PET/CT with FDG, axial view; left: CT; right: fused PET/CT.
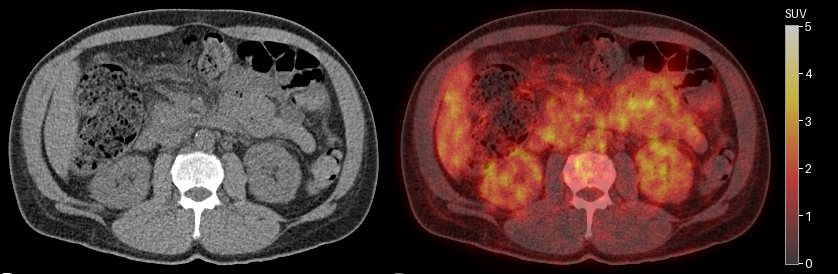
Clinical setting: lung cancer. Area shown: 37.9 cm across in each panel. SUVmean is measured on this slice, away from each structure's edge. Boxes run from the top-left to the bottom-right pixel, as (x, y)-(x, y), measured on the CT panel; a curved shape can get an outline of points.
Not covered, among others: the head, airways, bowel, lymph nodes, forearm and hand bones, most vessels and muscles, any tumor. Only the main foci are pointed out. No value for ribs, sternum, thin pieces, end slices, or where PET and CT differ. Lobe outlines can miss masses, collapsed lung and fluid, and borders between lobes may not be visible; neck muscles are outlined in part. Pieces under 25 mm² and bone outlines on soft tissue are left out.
Abdomen.
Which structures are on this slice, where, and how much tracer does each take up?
| Structure | Location | Uptake |
|---|---|---|
| gallbladder | (96, 54)-(106, 61) | - |
| left kidney | (248, 143)-(300, 202) | SUVmean 2.4 |
| right kidney | (91, 156)-(149, 207) | SUVmean 2.2 |
| liver | (44, 62)-(80, 176) | SUVmean 2.3 |
| pancreas | (151, 103)-(187, 127) | SUVmean 2.1 |
| aorta | (194, 128)-(213, 148) | SUVmean 2.4 |
| inferior vena cava | (159, 131)-(184, 145) | SUVmean 2.2 |
| left deep back muscles | (202, 210)-(275, 250) | SUVmean 0.8 |
| right deep back muscles | (116, 211)-(192, 250) | SUVmean 0.7 |
| left psoas | (224, 156)-(243, 196) | SUVmean 0.9 |
| right psoas | (153, 159)-(170, 199) | SUVmean 0.8 |
| vertebra | (171, 153)-(223, 190) and outline (213, 194) (218, 202) (214, 202) (212, 207) (204, 207) (201, 210) (198, 235) (194, 236) (196, 213) (192, 207) (184, 207) (181, 202) (182, 197) (198, 203) (209, 199) | SUVmean 2.0 |